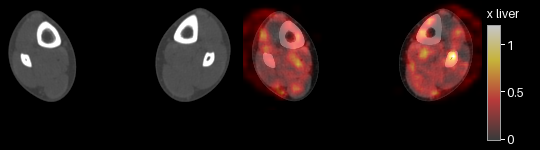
FDG PET/CT, transverse slice (bone window); left: CT; right: fused PET/CT.
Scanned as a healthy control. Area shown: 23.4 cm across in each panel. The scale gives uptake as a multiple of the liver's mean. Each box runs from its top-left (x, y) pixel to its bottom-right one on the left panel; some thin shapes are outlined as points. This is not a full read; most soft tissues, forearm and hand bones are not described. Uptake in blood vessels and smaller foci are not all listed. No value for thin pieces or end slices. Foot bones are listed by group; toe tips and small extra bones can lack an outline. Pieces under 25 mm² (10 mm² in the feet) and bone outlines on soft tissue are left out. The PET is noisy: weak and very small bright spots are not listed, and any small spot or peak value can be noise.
The slice passes through the lower legs.
Left fibula: (202, 51) to (214, 67). The right fibula is at (20, 52) to (31, 67). Left tibia (174, 14) to (198, 45): mean uptake 0.3 times the liver's. The right tibia is at (36, 20) to (60, 49), mean uptake 0.3 times the liver's.